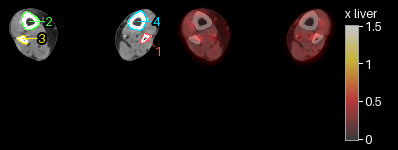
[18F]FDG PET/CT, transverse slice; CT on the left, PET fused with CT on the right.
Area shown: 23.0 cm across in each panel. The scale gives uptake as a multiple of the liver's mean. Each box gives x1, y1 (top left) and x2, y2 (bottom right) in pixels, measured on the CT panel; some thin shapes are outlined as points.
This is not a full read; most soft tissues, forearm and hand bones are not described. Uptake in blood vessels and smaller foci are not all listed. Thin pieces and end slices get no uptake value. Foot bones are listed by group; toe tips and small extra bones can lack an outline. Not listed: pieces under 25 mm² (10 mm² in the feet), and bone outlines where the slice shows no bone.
The slice passes through the lower legs.
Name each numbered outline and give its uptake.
1: left fibula
2: right tibia, mean uptake 0.1 times the liver's
3: right fibula
4: left tibia, mean uptake 0.1 times the liver's